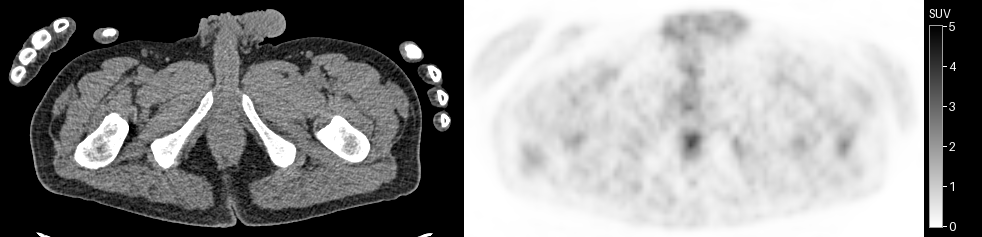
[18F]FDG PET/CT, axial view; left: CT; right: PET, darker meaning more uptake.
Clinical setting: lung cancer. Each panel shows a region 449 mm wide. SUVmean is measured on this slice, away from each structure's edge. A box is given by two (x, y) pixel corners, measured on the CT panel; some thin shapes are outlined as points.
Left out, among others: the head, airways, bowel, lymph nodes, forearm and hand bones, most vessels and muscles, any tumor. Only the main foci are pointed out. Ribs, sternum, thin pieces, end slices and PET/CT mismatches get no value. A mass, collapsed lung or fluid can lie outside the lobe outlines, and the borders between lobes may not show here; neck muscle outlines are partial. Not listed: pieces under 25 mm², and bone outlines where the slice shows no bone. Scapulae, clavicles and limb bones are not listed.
The slice passes through the pelvis.
[{"structure": "left gluteus maximus", "location": "(253, 165)-(390, 207)", "uptake": "mean SUV 0.6"}, {"structure": "right gluteus maximus", "location": "(74, 167)-(210, 207)", "uptake": "mean SUV 0.7"}, {"structure": "right iliopsoas muscle", "location": "(108, 87)-(130, 112)", "uptake": "mean SUV 0.9"}, {"structure": "left pelvic bone", "location": "outline (243, 95) (248, 96) (267, 129) (294, 145) (294, 160) (285, 168) (272, 160) (244, 111)", "uptake": "mean SUV 1.1"}, {"structure": "right pelvic bone", "location": "outline (209, 92) (211, 103) (207, 111) (180, 145) (173, 163) (163, 168) (155, 160) (152, 142) (184, 126)", "uptake": "mean SUV 1.0"}]